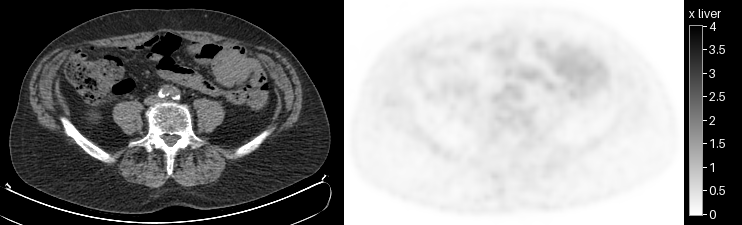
18F-FDG PET/CT, axial slice; left: CT; right: PET, darker meaning more uptake.
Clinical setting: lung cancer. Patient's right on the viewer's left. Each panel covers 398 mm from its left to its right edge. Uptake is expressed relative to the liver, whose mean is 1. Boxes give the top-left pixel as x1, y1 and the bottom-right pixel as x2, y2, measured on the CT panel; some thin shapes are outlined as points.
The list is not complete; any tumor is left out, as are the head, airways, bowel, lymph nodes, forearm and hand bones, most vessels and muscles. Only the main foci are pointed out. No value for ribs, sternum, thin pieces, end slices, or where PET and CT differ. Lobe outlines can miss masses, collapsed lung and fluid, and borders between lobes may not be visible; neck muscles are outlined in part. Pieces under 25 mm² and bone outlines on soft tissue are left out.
Level of the iliac crests.
Outlined structures:
- Left common iliac artery: x1=170 y1=88 x2=179 y2=100
- Right common iliac artery: x1=159 y1=86 x2=170 y2=97
- Left deep back muscles: x1=176 y1=150 x2=223 y2=185; mean uptake 0.4 times the liver's
- Right deep back muscles: x1=119 y1=153 x2=164 y2=185; mean uptake 0.3 times the liver's
- Left psoas: x1=195 y1=100 x2=222 y2=132; mean uptake 0.3 times the liver's
- Right psoas: x1=113 y1=102 x2=142 y2=133; mean uptake 0.4 times the liver's
- Left ilium: outline 264,132 268,133 257,146 245,153 238,152 241,147
- Right ilium: outline 64,120 83,138 104,152 108,156 106,160 91,155 78,144 66,132
- Vertebra: outline 165,103 183,106 188,112 193,134 204,142 195,147 190,144 179,147 175,151 169,174 167,154 160,146 152,143 149,151 142,145 129,146 149,132 149,111 156,105; mean uptake 0.6 times the liver's